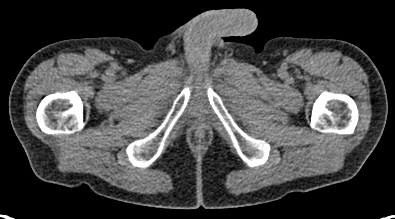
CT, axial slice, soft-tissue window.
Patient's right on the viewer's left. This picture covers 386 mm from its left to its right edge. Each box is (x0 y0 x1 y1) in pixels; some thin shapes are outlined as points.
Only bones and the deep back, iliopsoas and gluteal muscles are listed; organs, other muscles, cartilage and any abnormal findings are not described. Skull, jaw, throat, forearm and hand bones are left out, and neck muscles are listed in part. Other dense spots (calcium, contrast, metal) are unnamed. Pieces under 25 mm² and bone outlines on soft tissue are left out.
The slice passes through the pelvis.
Labeled structures:
Left inferior pubic (ischiopubic) ramus and ischium: outline 207,84 246,135 268,144 270,149 265,162 251,166 241,159 209,102
Right inferior pubic (ischiopubic) ramus and ischium: outline 184,87 190,89 190,95 166,135 159,156 146,166 134,165 127,156 127,147 153,133 164,122
Left femur: (310 91 358 133)
Right femur: (36 91 83 133)
Left gluteus maximus: (227 141 348 192)
Right gluteus maximus: (54 141 170 191)
Left iliopsoas: (306 86 319 95)
Right iliopsoas: (78 84 88 95)